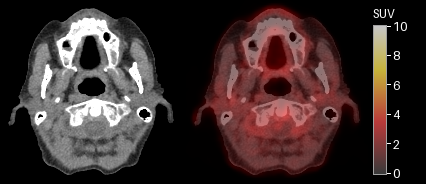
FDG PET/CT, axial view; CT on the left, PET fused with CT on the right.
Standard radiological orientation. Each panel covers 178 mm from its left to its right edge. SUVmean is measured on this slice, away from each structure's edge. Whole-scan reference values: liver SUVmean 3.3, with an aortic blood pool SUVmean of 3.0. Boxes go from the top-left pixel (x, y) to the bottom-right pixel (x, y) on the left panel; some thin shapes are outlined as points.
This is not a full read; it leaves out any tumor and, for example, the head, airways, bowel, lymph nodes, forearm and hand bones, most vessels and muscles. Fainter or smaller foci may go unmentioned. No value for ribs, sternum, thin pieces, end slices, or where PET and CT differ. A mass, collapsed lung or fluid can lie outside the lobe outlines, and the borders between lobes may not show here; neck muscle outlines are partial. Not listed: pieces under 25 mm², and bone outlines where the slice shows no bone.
Level of the upper cervical spine.
Cervical vertebrae (parts of two levels), (66, 99) to (127, 125) and (90, 104) to (99, 115), mean SUV 1.8.